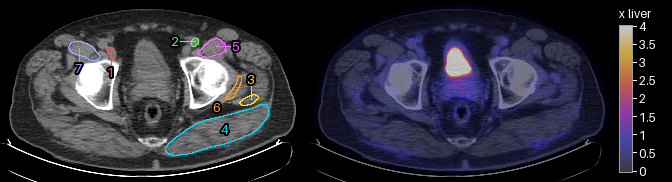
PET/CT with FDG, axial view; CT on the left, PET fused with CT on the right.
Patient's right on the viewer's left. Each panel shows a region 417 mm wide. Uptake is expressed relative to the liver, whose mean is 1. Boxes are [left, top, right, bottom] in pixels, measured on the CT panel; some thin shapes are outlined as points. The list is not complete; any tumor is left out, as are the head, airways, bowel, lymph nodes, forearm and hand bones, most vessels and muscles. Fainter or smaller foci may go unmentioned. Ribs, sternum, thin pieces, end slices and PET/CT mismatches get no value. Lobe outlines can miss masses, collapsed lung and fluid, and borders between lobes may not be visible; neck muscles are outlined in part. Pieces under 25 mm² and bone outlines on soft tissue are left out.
Pelvis.
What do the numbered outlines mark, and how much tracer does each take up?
1: right external iliac or femoral vein
2: left external iliac or femoral artery
3: left gluteus medius
4: left gluteus maximus, mean uptake 0.2 times the liver's
5: left iliopsoas, mean uptake 0.2 times the liver's
6: left gluteus minimus
7: right iliopsoas, mean uptake 0.3 times the liver's
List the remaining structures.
Urinary bladder: [131, 39, 170, 80]; peak above 4 times the liver's mean, the top of the scale
Right external iliac or femoral artery: [98, 42, 106, 49]
Left external iliac or femoral vein: [182, 45, 190, 55]
Right gluteus maximus: [41, 115, 137, 157]; mean uptake 0.2 times the liver's
Right gluteus medius: [33, 73, 62, 113]; mean uptake 0.4 times the liver's
Right gluteus minimus: outline 59,69 66,82 85,101 85,104 71,101 60,91 57,81; mean uptake 0.3 times the liver's
Left ilium and acetabulum: [181, 57, 225, 108]; mean uptake 0.2 times the liver's
Right ilium and acetabulum: [77, 60, 117, 109]; mean uptake 0.3 times the liver's
Coccyx or lowest sacrum: [140, 138, 165, 145]
Left femur: [198, 60, 228, 90]; mean uptake 0.1 times the liver's
Right femur: [79, 68, 100, 86]